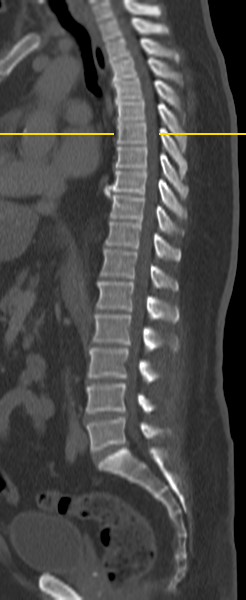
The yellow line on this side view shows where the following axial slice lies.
The line runs through the body of T7.
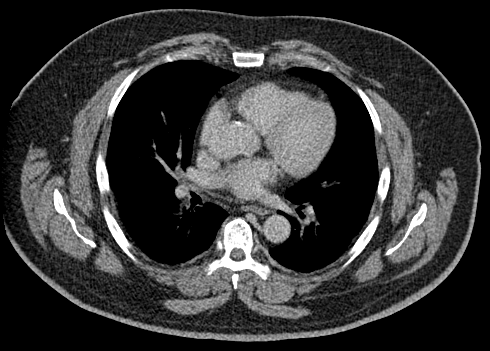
CT, axial slice, soft-tissue window.
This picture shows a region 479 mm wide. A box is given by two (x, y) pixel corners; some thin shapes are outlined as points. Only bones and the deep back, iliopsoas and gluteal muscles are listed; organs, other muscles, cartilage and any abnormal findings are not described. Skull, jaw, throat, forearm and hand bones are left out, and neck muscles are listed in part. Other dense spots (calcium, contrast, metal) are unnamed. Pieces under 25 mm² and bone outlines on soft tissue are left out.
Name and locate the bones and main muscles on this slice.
[{"structure": "part of T6", "location": "(232, 273)-(237, 286)"}, {"structure": "T7 vertebra", "location": "outline (235, 219) (242, 219) (250, 227) (250, 257) (267, 267) (267, 277) (261, 277) (250, 268) (218, 266) (210, 274) (206, 271) (209, 264) (226, 254) (224, 228)"}, {"structure": "left 5th rib", "location": "(358, 90)-(380, 134)"}, {"structure": "left 6th rib", "location": "(378, 168)-(388, 201)"}, {"structure": "left 7th rib", "location": "outline (374, 219) (376, 219) (376, 226) (373, 234) (364, 247) (343, 266) (351, 258) (352, 248)"}, {"structure": "right 5th rib", "location": "(107, 71)-(136, 115)"}, {"structure": "right 6th rib", "location": "(97, 158)-(108, 192)"}, {"structure": "right 7th rib", "location": "outline (106, 212) (114, 219) (122, 232) (128, 244) (128, 251) (134, 260) (115, 240) (111, 228) (107, 224)"}, {"structure": "sternum", "location": "(232, 51)-(264, 65)"}, {"structure": "left scapula", "location": "outline (423, 204) (426, 208) (423, 220) (411, 229) (394, 250) (388, 253) (403, 238) (412, 219)"}, {"structure": "right scapula", "location": "outline (55, 191) (60, 194) (76, 230) (91, 241) (93, 245) (85, 242) (77, 235) (70, 221) (56, 209) (54, 205)"}, {"structure": "left deep back muscles", "location": "(240, 272)-(287, 300)"}, {"structure": "right deep back muscles", "location": "(181, 269)-(230, 295)"}]